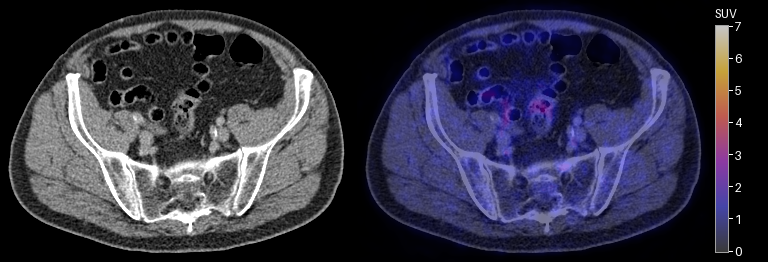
[18F]FDG PET/CT, transverse slice; CT on the left, PET fused with CT on the right.
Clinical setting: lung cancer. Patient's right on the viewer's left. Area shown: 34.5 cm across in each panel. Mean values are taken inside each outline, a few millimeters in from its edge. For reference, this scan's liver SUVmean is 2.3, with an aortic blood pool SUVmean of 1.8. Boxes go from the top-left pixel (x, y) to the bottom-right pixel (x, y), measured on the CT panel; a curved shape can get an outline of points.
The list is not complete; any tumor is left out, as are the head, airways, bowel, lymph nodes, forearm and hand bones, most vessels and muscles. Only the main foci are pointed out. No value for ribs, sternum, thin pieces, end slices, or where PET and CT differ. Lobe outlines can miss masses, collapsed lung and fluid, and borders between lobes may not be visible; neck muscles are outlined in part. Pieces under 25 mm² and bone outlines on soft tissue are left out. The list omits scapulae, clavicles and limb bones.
The slice passes through the pelvis.
Outlined structures:
- Left iliac artery: (217, 117) to (223, 123)
- Right iliac artery: (132, 112) to (143, 122)
- Left iliac vein: (217, 126) to (229, 142)
- Right iliac vein: (138, 131) to (153, 145)
- Left deep back muscles: (198, 217) to (222, 231); SUVmean 0.7
- Right deep back muscles: (154, 220) to (183, 234); SUVmean 0.6
- Left gluteus maximus: outline (309, 175) (316, 175) (319, 183) (310, 199) (302, 205) (253, 227) (240, 225) (267, 198) (294, 188); SUVmean 0.7
- Right gluteus maximus: outline (32, 175) (57, 181) (73, 191) (102, 201) (139, 224) (145, 233) (118, 233) (50, 207) (30, 187); SUVmean 0.7
- Left gluteus medius: (263, 95) to (326, 191); SUVmean 0.8
- Right gluteus medius: (27, 97) to (105, 191); SUVmean 0.8
- Right gluteus minimus: outline (58, 87) (65, 91) (69, 126) (94, 158) (94, 165) (73, 150) (58, 128) (53, 103) (53, 94); SUVmean 0.8
- Left iliopsoas: (226, 77) to (296, 143); SUVmean 0.9
- Right iliopsoas: (81, 87) to (136, 150); SUVmean 0.9
- Left hip bone: outline (295, 67) (311, 72) (310, 96) (305, 111) (271, 147) (253, 200) (243, 213) (237, 214) (234, 201) (241, 177) (243, 157) (240, 152) (243, 147) (260, 146) (270, 140) (291, 119) (297, 106); SUVmean 1.0
- Right hip bone: outline (67, 74) (77, 74) (80, 111) (86, 130) (109, 151) (120, 152) (128, 160) (126, 168) (131, 174) (137, 198) (134, 217) (115, 199) (100, 161) (70, 125); SUVmean 1.1
- Sacrum: (127, 152) to (240, 231); SUVmean 0.9